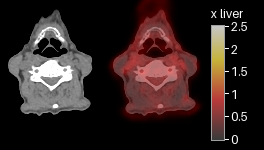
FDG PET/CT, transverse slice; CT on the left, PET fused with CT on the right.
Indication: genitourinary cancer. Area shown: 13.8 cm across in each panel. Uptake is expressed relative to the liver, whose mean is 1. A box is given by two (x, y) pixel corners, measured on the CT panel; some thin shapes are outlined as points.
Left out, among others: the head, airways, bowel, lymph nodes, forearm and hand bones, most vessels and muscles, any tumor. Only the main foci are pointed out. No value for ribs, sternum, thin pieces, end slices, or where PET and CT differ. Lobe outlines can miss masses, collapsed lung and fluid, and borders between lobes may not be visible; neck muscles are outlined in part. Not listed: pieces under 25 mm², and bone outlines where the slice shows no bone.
Level of the middle cervical spine.
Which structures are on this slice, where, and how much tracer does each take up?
Cervical vertebra: (30, 61)-(71, 89); mean uptake 0.5 times the liver's